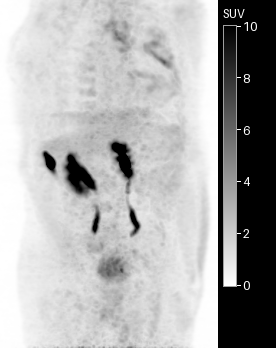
MIP of an FDG PET scan, seen from 45° right of the front (right anterior oblique), shoulders to thighs, in inverted gray scale.
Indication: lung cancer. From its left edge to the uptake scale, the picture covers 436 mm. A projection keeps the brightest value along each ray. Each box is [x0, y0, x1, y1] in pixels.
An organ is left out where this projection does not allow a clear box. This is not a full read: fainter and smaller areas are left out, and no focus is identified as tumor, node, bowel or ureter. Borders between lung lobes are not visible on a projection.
Organs that stand out:
- Left kidney: [103, 133, 139, 186]; peak over SUV 10, where the scale ends
- Right kidney: [55, 143, 96, 200]; peak over SUV 10, where the scale ends
Increased uptake in the chest, left of the midline covers [142, 38, 172, 69] (peak SUV 6.7 in this picture). Increased uptake in the chest, left of the midline covers [103, 14, 134, 56] (peak SUV 5.9 in this picture). A focus of increased uptake lies in the chest, left of the midline, at [132, 70, 147, 78]; peak SUV 3.6 in this picture. There is a focus of increased uptake in the chest, left of the midline (peak SUV 3.4 in this picture), at [145, 80, 159, 93]. Focal uptake in the chest, left of the midline, at [152, 34, 162, 39]: peak SUV 3.3 in this picture.
Further increased uptake at [41, 150, 57, 176] (peak over SUV 10, where the scale ends) lies outside the named organs, though on this projection it may overlap them. There is also increased uptake at [92, 203, 99, 219] on this projection (peak SUV 7.4 in this picture).